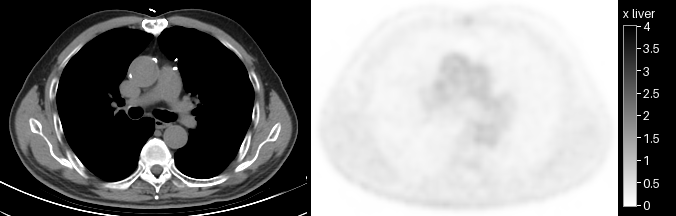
FDG PET/CT, axial slice; left: CT; right: PET, darker meaning more uptake.
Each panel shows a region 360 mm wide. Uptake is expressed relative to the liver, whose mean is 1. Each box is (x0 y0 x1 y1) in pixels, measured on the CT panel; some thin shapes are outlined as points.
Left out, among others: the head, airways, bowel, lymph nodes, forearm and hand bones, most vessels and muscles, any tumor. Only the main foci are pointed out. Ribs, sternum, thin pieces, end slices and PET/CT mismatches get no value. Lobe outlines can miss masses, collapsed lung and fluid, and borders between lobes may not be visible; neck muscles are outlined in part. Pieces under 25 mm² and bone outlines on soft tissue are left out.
Chest.
[{"structure": "left lower lobe", "location": "(174 128 239 177)", "uptake": "mean uptake 0.2 times the liver's"}, {"structure": "right lower lobe", "location": "(82 118 153 180)", "uptake": "mean uptake 0.2 times the liver's"}, {"structure": "left upper lobe", "location": "(158 27 253 144)", "uptake": "mean uptake 0.2 times the liver's"}, {"structure": "right upper lobe", "location": "(57 28 152 161)", "uptake": "mean uptake 0.2 times the liver's"}, {"structure": "aorta", "location": "(130 55 158 86) and (163 124 187 148)", "uptake": "mean uptake 0.7 times the liver's"}, {"structure": "pulmonary artery", "location": "outline 164,70 171,70 178,76 179,98 194,119 192,126 184,125 163,99 146,103 139,101 156,87", "uptake": "mean uptake 0.8 times the liver's"}, {"structure": "left deep back muscles", "location": "(161 182 186 195)"}, {"structure": "right deep back muscles", "location": "(128 183 153 196)", "uptake": "mean uptake 0.3 times the liver's"}, {"structure": "left scapula", "location": "outline 276,124 280,127 277,137 274,140 266,141 259,148 255,159 236,172 235,169 240,164 250,161 255,156 259,145 267,138"}, {"structure": "right scapula", "location": "outline 31,119 36,120 40,124 41,132 51,145 53,153 58,158 70,162 72,168 56,159 52,155 44,137 31,130"}, {"structure": "sternum", "location": "(141 18 167 34)"}, {"structure": "vertebrae (parts of two levels)", "location": "(141 139 170 167) and (160 167 169 178) and (143 168 153 177) and (141 175 169 190) and (174 181 182 186)"}, {"structure": "right ribs", "location": "(61 47 79 66) and (50 80 57 98) and (54 117 62 141) and (72 157 85 177) and outline 139,164 142,164 142,171 127,187 107,187 107,183 122,181 132,175 137,170"}, {"structure": "left ribs", "location": "(225 43 240 56) and (250 74 258 89) and (252 105 258 125) and (239 137 249 159) and outline 170,164 192,179 208,180 221,177 224,180 211,185 188,185 171,172"}]